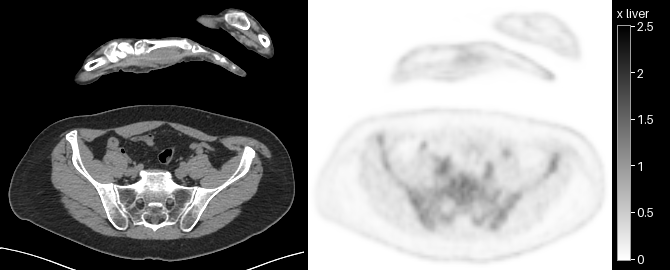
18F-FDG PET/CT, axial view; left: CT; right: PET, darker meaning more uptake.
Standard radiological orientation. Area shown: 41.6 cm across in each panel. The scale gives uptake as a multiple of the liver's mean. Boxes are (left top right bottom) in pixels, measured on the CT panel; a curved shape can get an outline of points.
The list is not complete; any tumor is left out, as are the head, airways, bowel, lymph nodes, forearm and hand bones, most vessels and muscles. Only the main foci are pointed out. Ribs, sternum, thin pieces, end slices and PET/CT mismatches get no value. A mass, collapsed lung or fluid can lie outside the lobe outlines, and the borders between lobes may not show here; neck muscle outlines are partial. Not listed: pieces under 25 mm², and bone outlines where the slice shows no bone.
Pelvis.
| Structure | Location | Uptake |
|---|---|---|
| left iliac artery | (197 149 201 153) | - |
| right iliac artery | (125 162 129 169) | - |
| left iliac vein | (176 166 187 178) | - |
| right iliac vein | (125 168 136 175) | - |
| left paraspinal muscles | (159 227 178 238) | about 0.2 x liver |
| right paraspinal muscles | (130 226 151 238) | about 0.3 x liver |
| left gluteus maximus | outline 234,209 238,213 228,223 200,236 191,235 203,222 | about 0.2 x liver |
| right gluteus maximus | outline 62,197 73,200 105,221 114,232 111,235 103,233 70,214 61,201 | about 0.2 x liver |
| left gluteus medius | outline 255,163 259,165 260,176 253,194 244,201 211,216 203,216 212,200 227,188 242,181 | about 0.2 x liver |
| right gluteus medius | outline 55,151 60,153 67,168 99,198 102,206 100,212 59,190 54,184 52,156 | about 0.3 x liver |
| right gluteus minimus | outline 66,143 71,150 71,160 80,176 68,168 65,157 | - |
| left iliopsoas muscle | (187 153 241 186) | about 0.3 x liver |
| right iliopsoas muscle | (79 145 126 182) | about 0.3 x liver |
| left iliac bone | outline 247,146 254,151 248,170 209,200 196,223 189,230 182,230 181,218 192,204 198,188 214,188 224,183 238,169 | about 0.8 x liver |
| right iliac bone | outline 73,130 76,130 77,148 84,167 100,183 112,184 115,202 126,220 124,229 116,228 111,223 97,188 75,167 73,148 66,138 66,135 | about 0.8 x liver |
| sacrum | (114 171 196 230) | about 0.9 x liver |